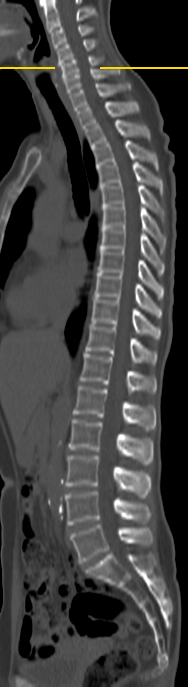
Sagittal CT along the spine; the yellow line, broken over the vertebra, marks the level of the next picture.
Level: C5.
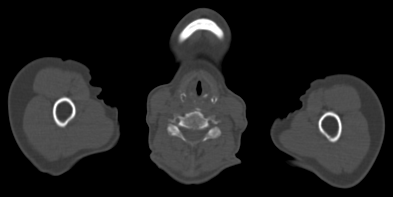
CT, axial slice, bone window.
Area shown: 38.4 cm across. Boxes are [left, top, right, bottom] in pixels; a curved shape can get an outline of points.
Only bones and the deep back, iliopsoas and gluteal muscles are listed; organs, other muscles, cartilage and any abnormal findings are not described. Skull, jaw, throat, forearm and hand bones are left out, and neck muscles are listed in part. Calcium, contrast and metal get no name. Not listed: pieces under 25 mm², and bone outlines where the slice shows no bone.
Labeled structures:
C5: [167, 108, 218, 139] and [202, 131, 220, 141]
Part of C6: [208, 126, 218, 133]
Left humerus: [318, 111, 342, 143]
Right humerus: [52, 97, 75, 128]